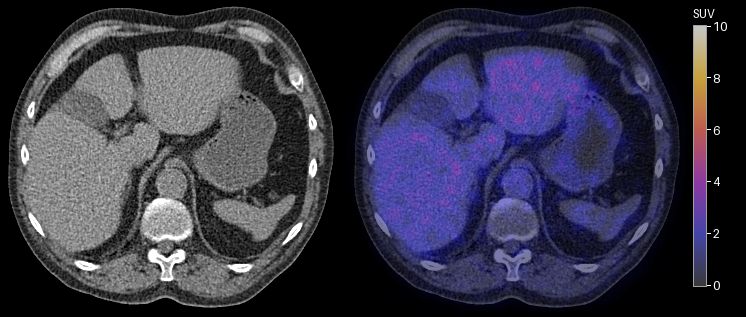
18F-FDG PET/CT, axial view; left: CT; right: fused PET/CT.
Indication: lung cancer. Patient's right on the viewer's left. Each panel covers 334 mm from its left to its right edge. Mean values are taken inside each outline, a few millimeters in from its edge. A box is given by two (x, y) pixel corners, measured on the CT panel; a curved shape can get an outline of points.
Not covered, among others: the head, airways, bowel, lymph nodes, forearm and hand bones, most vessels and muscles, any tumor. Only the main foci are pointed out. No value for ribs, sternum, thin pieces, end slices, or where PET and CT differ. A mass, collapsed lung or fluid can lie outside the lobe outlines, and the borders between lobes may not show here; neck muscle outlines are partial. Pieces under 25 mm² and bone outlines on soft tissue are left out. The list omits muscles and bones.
Abdominal level.
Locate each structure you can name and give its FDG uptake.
| Structure | Location | Uptake |
|---|---|---|
| right adrenal | (127, 177)-(130, 193) | - |
| gallbladder | (67, 94)-(106, 124) | mean SUV 1.3, below the liver |
| liver | (26, 45)-(241, 250) | mean SUV 2.0 |
| spleen | (213, 196)-(293, 239) | mean SUV 1.1, below the liver |
| stomach with its contents | (190, 90)-(277, 192) | mean SUV 1.2, below the liver |
| aorta | (156, 168)-(186, 198) | mean SUV 1.9, similar to the liver |
| IVC | (126, 150)-(146, 166) | mean SUV 1.9, similar to the liver |
| portal or splenic vein | (113, 127)-(126, 136) | - |